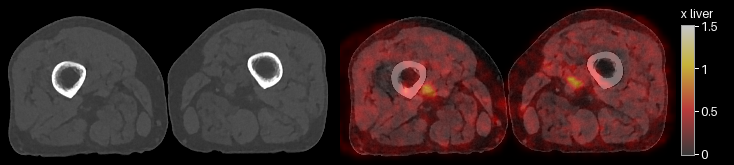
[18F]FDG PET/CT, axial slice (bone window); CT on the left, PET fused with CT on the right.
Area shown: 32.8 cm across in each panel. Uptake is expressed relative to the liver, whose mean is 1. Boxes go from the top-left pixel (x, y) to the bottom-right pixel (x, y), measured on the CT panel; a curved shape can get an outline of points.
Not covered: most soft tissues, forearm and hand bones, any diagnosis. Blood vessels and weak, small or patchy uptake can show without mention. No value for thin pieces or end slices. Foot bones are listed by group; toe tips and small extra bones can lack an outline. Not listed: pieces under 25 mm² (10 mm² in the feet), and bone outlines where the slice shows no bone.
Thighs.
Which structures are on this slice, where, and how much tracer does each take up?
Left femur (248, 50) to (284, 88): mean uptake 0.1 times the liver's. Right femur, (51, 60) to (85, 97), mean uptake 0.3 times the liver's.
Focal uptake in the right thigh, next to the right femur, at (84, 86) to (91, 92): peak uptake 0.9 times the liver's mean. Blood vessels and other physiologic uptake can look like this, as can disease.